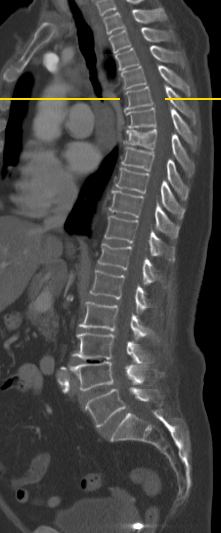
The yellow line on this side view shows where the following axial slice lies.
The slice is at T5.
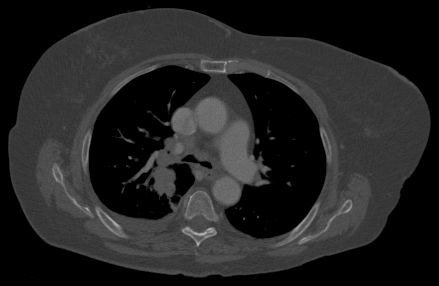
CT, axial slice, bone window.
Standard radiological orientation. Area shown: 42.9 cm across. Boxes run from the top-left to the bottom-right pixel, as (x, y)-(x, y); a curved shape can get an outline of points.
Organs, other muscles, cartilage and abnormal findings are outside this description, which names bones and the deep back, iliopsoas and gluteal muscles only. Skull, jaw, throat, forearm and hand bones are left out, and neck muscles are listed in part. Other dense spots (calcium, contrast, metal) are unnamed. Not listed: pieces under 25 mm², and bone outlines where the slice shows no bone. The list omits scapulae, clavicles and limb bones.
On this slice:
T5 vertebra: (185, 191)-(216, 221) and (182, 226)-(216, 245)
Left 3rd rib: (266, 71)-(298, 92)
Left 4th rib: (320, 128)-(330, 161)
Left 5th rib: outline (317, 203) (318, 209) (315, 216) (298, 236) (284, 244) (274, 245) (282, 242)
Right 3rd rib: (112, 66)-(154, 95)
Right 4th rib: (82, 131)-(90, 172)
Right 5th rib: (95, 208)-(127, 236)
Sternum: (201, 60)-(231, 72)
Left deep back muscles: (202, 237)-(236, 256)
Right deep back muscles: (155, 236)-(191, 253)